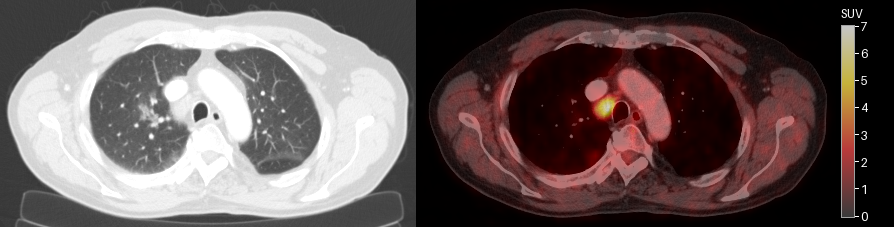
18F-FDG PET/CT, axial slice (lung window); left: CT; right: fused PET/CT.
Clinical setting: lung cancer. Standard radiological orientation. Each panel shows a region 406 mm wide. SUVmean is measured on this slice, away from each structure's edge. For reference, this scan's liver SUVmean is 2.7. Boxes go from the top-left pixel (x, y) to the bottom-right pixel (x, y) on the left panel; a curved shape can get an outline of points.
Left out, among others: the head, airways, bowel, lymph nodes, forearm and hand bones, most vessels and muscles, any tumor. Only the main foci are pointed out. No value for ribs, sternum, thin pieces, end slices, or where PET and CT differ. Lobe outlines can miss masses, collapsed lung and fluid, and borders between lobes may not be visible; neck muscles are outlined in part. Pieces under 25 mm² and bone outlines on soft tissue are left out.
Thoracic level.
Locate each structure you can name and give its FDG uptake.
Anatomy and uptake:
- Lower lobe of the left lung: (255, 157) to (304, 173)
- Upper lobe of the left lung: (215, 48) to (321, 166); mean SUV 0.5, well below the liver
- Upper lobe of the right lung: (89, 45) to (199, 173); mean SUV 0.6, well below the liver
- Aorta: (198, 70) to (250, 138); mean SUV 1.5, below the liver
- Left paraspinal muscles: (211, 174) to (247, 196); mean SUV 0.6
- Right paraspinal muscles: (172, 174) to (200, 195); mean SUV 0.7
- Left scapula: outline (367, 116) (371, 116) (373, 121) (360, 131) (358, 150) (354, 158) (329, 183) (328, 194) (319, 198) (303, 199) (318, 191) (349, 162) (356, 148) (356, 123)
- Right scapula: outline (40, 113) (47, 113) (57, 120) (62, 145) (70, 156) (119, 196) (103, 193) (99, 182) (68, 157) (60, 144) (58, 133) (39, 119)
- Sternum: (192, 30) to (222, 48)
- Vertebrae (parts of two levels): (194, 125) to (228, 153) and (177, 154) to (205, 182) and (208, 157) to (225, 167) and (194, 162) to (227, 184); mean SUV 1.7
- Right ribs: (135, 36) to (162, 49) and (80, 74) to (96, 107) and (80, 125) to (100, 162) and outline (188, 143) (192, 146) (192, 155) (173, 181) (138, 187) (118, 178) (162, 173) (182, 158)
- Left ribs: outline (248, 34) (264, 40) (282, 51) (301, 73) (297, 72) (282, 56) (273, 50) (260, 45) (248, 44) (251, 39) and (317, 120) to (328, 158) and (226, 149) to (234, 165) and (271, 170) to (307, 186)
There is a focus of increased uptake in the chest, right of the midline, next to the upper lobe of the right lung (SUV up to 6.8 here), at (176, 98) to (194, 116).